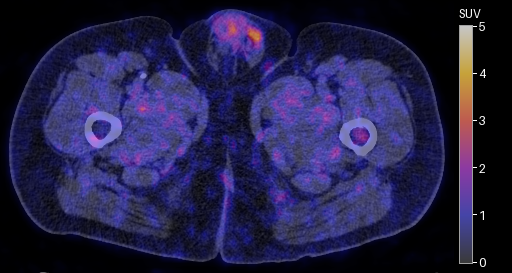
PET/CT with FDG, axial view; PET fused with CT.
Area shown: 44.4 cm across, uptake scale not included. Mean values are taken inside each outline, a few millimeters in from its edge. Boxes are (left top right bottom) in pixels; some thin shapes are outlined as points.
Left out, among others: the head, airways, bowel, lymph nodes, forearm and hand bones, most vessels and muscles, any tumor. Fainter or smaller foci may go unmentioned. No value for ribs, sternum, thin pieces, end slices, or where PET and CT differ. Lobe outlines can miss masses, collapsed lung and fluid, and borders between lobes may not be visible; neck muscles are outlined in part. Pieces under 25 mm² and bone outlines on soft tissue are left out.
Level of the upper thighs, below the pelvic bones.
Left gluteus maximus (280 172 386 238): mean SUV 0.6. Right gluteus maximus (64 166 165 232): mean SUV 0.6. Left femur (339 118 376 155): mean SUV 1.1. Right femur (84 111 121 147): mean SUV 1.0.